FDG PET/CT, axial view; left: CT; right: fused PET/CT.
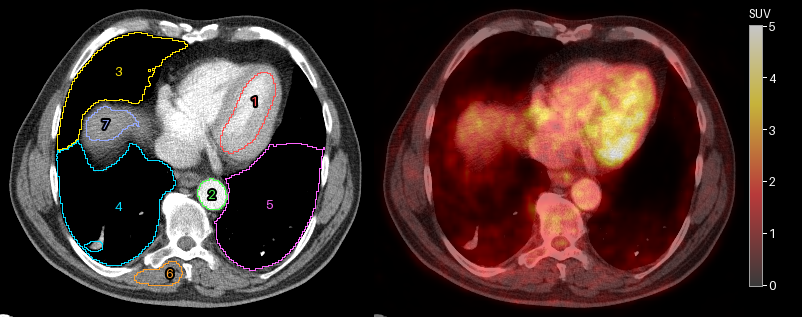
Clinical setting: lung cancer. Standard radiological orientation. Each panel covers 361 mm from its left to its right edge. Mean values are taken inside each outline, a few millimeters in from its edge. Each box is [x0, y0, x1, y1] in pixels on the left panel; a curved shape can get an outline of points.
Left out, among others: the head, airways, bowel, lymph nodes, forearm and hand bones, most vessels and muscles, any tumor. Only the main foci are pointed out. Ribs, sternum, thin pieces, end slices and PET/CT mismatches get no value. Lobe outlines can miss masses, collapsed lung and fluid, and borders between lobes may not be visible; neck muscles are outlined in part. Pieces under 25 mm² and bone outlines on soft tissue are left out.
Lower chest and upper abdomen.
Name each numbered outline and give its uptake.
1: left ventricle, mean SUV 3.3
2: aorta, mean SUV 2.1
3: middle lobe of the right lung, mean SUV 0.4
4: lower lobe of the right lung, mean SUV 0.9
5: lower lobe of the left lung, mean SUV 0.5
6: right paraspinal muscles, mean SUV 1.0
7: liver
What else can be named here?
Upper lobe of the left lung: [271, 67, 324, 148]; mean SUV 0.4
Heart muscle: outline 254,64 268,64 278,72 282,83 281,109 272,137 261,154 244,165 228,165 209,151 205,127 229,86; mean SUV 2.9
Right atrium: [157, 97, 198, 162]; mean SUV 2.1
Right ventricle: [171, 58, 252, 131]; mean SUV 2.0
IVC: [156, 138, 190, 168]
Left paraspinal muscles: [193, 261, 238, 290]; mean SUV 0.8
Sternum: [183, 29, 205, 42]
Vertebrae (parts of two levels): [149, 194, 219, 268] and [183, 263, 190, 276]; mean SUV 2.1
Right ribs: [69, 53, 91, 79] and [52, 106, 61, 139] and [51, 166, 58, 203] and outline 71,238 96,263 105,267 116,269 125,267 132,270 116,276 99,273 77,253 72,246 and [145, 254, 152, 263]
Left ribs: [299, 61, 316, 86] and [323, 103, 330, 131] and [322, 157, 327, 186] and outline 314,217 315,223 310,236 298,253 275,273 268,277 260,277 260,275 275,271 277,267 291,257 308,228 308,224